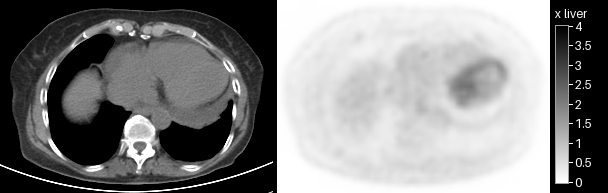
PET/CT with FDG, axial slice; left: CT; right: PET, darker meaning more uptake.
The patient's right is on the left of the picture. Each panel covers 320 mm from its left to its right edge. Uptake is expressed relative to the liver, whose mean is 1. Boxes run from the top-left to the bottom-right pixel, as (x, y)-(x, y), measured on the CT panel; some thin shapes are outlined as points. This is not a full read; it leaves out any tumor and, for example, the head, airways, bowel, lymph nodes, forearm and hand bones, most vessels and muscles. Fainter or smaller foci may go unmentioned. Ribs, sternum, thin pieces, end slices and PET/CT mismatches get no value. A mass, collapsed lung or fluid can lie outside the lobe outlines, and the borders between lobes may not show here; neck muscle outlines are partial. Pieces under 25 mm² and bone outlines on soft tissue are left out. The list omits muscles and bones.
Lower chest and upper abdomen.
[{"structure": "liver", "location": "(65, 75)-(97, 114)"}, {"structure": "left lower lobe", "location": "(160, 101)-(232, 162)", "uptake": "mean uptake 0.3 times the liver's"}, {"structure": "right lower lobe", "location": "(47, 45)-(129, 164)", "uptake": "mean uptake 0.4 times the liver's"}, {"structure": "right middle lobe", "location": "outline (98, 34) (106, 34) (113, 40) (100, 60) (97, 46) (85, 44) (79, 59) (62, 63) (75, 47)"}, {"structure": "myocardium", "location": "(165, 58)-(228, 108)", "uptake": "peak uptake 2.1 times the liver's mean"}, {"structure": "right atrium", "location": "(109, 52)-(153, 99)", "uptake": "mean uptake 0.9 times the liver's"}, {"structure": "left ventricle", "location": "(183, 65)-(222, 97)", "uptake": "mean uptake 1.4 times the liver's"}, {"structure": "right ventricle", "location": "(142, 42)-(209, 80)", "uptake": "mean uptake 0.8 times the liver's"}, {"structure": "aorta", "location": "(151, 109)-(170, 129)", "uptake": "mean uptake 0.8 times the liver's"}, {"structure": "inferior vena cava", "location": "(109, 91)-(123, 104)"}]